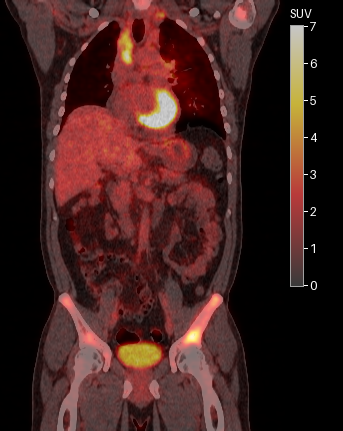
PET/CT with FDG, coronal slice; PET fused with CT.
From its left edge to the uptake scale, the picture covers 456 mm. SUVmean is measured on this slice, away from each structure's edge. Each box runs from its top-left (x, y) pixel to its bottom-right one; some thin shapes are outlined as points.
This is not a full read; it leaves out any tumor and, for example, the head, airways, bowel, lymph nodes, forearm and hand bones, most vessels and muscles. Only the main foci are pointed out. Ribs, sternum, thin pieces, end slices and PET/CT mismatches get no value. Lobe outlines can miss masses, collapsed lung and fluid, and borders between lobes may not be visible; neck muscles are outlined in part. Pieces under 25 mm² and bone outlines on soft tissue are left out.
The plane lies in the middle of the trunk.
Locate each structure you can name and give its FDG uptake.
Urinary bladder (117, 345) to (160, 368): peak SUV 5.4 in this picture. Liver, (54, 105) to (141, 205), SUVmean about 2.3. The left lower lobe is at (176, 81) to (225, 138), SUVmean about 0.8. Right lower lobe outline (71, 96) (91, 96) (105, 104) (103, 106) (98, 104) (76, 106) (68, 112) (62, 123) (65, 99): SUVmean about 0.7. Right middle lobe, (67, 77) to (112, 102), SUVmean about 0.6. Left upper lobe (159, 21) to (214, 96) and (202, 90) to (210, 104): SUVmean about 1.2 away from the focus. Right upper lobe (70, 22) to (119, 78): SUVmean about 0.6. Pancreas, (115, 182) to (129, 213) and (163, 171) to (185, 185), SUVmean about 1.7. Stomach, (148, 139) to (197, 170), SUVmean about 1.8. The myocardium is at (144, 96) to (177, 134), over SUV 7, where the scale ends. The left atrium is at (125, 84) to (158, 119), SUVmean about 2.3. Right atrium, (109, 92) to (134, 125), SUVmean about 1.5. Left ventricle, (147, 105) to (166, 125), over SUV 7, where the scale ends. The aorta is at (139, 204) to (149, 246) and (135, 51) to (158, 63), SUVmean about 2.1. The left iliac artery is at (158, 292) to (164, 310). Right iliac artery: (113, 307) to (116, 316). Left iliac vein: (165, 320) to (171, 334). Right iliac vein: (109, 317) to (116, 329). The inferior vena cava is at (129, 217) to (131, 226). Portal and splenic vein: (104, 161) to (120, 173) and (161, 176) to (164, 181). Pulmonary artery (149, 64) to (164, 74) and (126, 71) to (140, 80): SUVmean about 2.1. Left gluteus medius, (214, 311) to (232, 353), SUVmean about 0.5. Right gluteus medius, (43, 315) to (62, 357), SUVmean about 0.5. Left gluteus minimus (204, 309) to (219, 355): SUVmean about 0.7. Right gluteus minimus, (61, 307) to (73, 348), SUVmean about 0.6. Left iliopsoas, (164, 279) to (209, 336), SUVmean about 0.8. The right iliopsoas is at (76, 289) to (115, 338), SUVmean about 0.8. Left ilium and acetabulum outline (216, 292) (221, 296) (221, 303) (213, 309) (203, 328) (200, 337) (200, 348) (184, 349) (175, 358) (175, 370) (171, 372) (169, 359) (171, 345) (188, 331) (192, 322) (199, 316): SUVmean about 2.9. Left inferior pubic (ischiopubic) ramus (150, 380) to (158, 398): SUVmean about 1.1. The right ilium and acetabulum are at outline (62, 292) (68, 294) (70, 301) (89, 329) (107, 345) (110, 359) (106, 370) (103, 370) (104, 360) (95, 351) (80, 348) (78, 332) (73, 317) (67, 307) (59, 301) (59, 296), SUVmean about 1.7. The right inferior pubic (ischiopubic) ramus is at (122, 380) to (130, 398). Left clavicle at (190, 7) to (197, 16). The right clavicle is at (89, 7) to (97, 18). The left femur is at (176, 347) to (223, 430), SUVmean about 0.7. Right femur, outline (87, 347) (97, 350) (102, 364) (97, 372) (87, 374) (78, 384) (74, 430) (57, 430) (59, 410) (63, 399) (71, 389) (71, 382) (74, 378) (73, 367) (76, 352), SUVmean about 0.7. Left humerus, (228, 0) to (255, 29), SUVmean about 1.3. The right humerus is at (37, 0) to (41, 1). The left scapula is at (214, 11) to (218, 16). The vertebra is at (131, 0) to (151, 8), SUVmean about 2.1. Right ribs: (98, 22) to (107, 29) and (81, 43) to (87, 50) and (70, 58) to (73, 65) and (64, 73) to (69, 81) and (61, 92) to (65, 100) and (59, 107) to (63, 115) and (54, 126) to (58, 134) and (50, 150) to (54, 158) and (49, 178) to (52, 186). Left ribs: (176, 21) to (185, 27) and (198, 37) to (203, 44) and (208, 54) to (213, 61) and (214, 71) to (218, 80) and (218, 90) to (223, 98) and (221, 107) to (225, 115) and (224, 124) to (228, 132) and (226, 146) to (230, 156) and (228, 172) to (230, 183) and (228, 210) to (230, 213).
An area of increased uptake lies in the chest, right of the midline, next to the right upper lobe, covering (118, 30) to (133, 65); peak SUV 6.7 in this picture. A focus of increased uptake lies in the lower neck or upper chest, left of the midline, at (156, 13) to (163, 16); peak SUV 4.1 in this picture. There is a focus of increased uptake in the chest, left of the midline, next to the left upper lobe and the pulmonary artery (peak SUV 3.5 in this picture), at (165, 62) to (171, 66). A focus of increased uptake lies at the edge of the left upper lobe, at (171, 73) to (173, 76); peak SUV 3.3 in this picture.